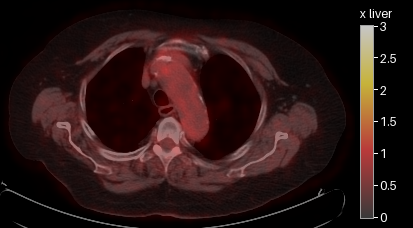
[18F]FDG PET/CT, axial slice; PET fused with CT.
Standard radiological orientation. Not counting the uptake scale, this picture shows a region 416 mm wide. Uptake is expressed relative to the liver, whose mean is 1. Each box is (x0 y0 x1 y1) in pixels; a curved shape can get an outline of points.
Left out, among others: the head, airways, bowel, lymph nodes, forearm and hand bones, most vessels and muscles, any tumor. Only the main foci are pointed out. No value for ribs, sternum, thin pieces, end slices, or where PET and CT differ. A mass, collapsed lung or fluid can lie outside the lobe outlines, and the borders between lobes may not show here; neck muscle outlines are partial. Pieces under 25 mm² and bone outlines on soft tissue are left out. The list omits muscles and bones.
Thoracic level.
Outlined structures:
Left lower lobe: (195 139 227 158)
Left upper lobe: (201 56 259 151); mean uptake 0.2 times the liver's
Right upper lobe: (87 50 157 150); mean uptake 0.2 times the liver's
Aorta: (160 61 209 140); mean uptake 0.7 times the liver's